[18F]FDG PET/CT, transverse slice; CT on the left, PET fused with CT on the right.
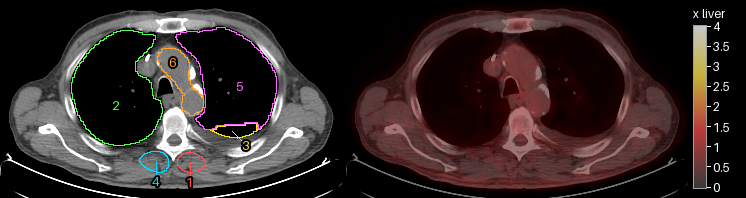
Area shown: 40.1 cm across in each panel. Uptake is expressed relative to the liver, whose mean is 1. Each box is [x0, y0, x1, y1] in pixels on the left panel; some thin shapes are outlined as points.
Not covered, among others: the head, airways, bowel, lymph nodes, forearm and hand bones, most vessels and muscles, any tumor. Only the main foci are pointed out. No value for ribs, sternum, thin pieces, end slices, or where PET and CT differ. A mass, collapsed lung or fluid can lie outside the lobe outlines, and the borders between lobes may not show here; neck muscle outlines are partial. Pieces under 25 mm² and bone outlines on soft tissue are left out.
Chest.
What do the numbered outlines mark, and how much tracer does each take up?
1: left paraspinal muscles, about 0.4 x liver
2: upper lobe of the right lung, about 0.2 x liver
3: lower lobe of the left lung
4: right paraspinal muscles, about 0.5 x liver
5: upper lobe of the left lung, about 0.2 x liver
6: aorta, about 0.7 x liver
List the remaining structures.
Left scapula: outline 290,127 300,130 301,135 284,139 255,164 253,173 228,173 230,168 266,154
Right scapula: outline 46,124 52,124 73,151 108,167 107,173 90,173 88,164 71,152 56,136 39,131 39,128
Sternum: [156, 18, 187, 32]
Vertebrae (parts of two levels): [171, 108, 181, 113] and [157, 111, 202, 159]
Right ribs: [67, 52, 84, 75] and [66, 98, 75, 119] and [82, 136, 110, 153]
Left ribs: [260, 46, 278, 68] and [271, 98, 281, 122] and [187, 126, 202, 140] and [228, 139, 263, 156]